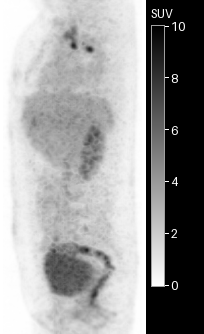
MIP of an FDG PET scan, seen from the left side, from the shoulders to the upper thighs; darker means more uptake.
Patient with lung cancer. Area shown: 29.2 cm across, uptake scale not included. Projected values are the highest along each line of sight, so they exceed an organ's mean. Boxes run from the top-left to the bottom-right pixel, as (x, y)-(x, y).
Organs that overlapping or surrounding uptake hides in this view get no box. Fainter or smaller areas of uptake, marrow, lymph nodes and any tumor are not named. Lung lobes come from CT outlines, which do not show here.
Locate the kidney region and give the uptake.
At (72, 122)-(106, 186); peak SUV 7.2 in this picture.
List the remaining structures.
Liver: (19, 89)-(114, 181); projected value about SUV 3.5
There is a focus of increased uptake at the level of the chest (peak SUV 8.6 in this picture), at (62, 24)-(78, 50). Focal uptake at the level of the chest, at (83, 44)-(95, 52): peak SUV 8.5 in this picture. There is a focus of increased uptake at the level of the abdomen (peak SUV 5.2 in this picture), at (31, 117)-(36, 126).
There is also increased uptake at (43, 242)-(108, 309) on this projection (peak SUV 8.6 in this picture).